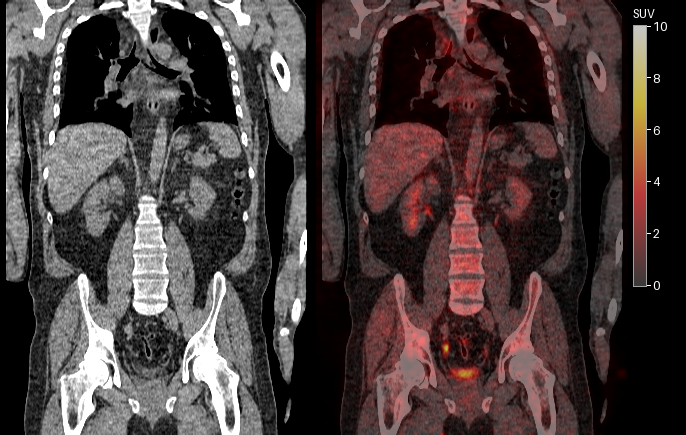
[18F]FDG PET/CT, coronal reformat; CT on the left, PET fused with CT on the right.
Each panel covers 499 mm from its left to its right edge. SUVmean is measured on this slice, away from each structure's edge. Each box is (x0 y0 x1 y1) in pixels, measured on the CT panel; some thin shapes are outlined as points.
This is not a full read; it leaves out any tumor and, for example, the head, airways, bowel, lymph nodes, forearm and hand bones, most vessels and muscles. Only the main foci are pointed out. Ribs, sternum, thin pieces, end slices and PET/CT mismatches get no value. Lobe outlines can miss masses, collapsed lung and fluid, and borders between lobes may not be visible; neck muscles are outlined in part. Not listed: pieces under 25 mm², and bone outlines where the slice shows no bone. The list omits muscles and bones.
The plane lies in the back part of the trunk.
| Structure | Location | Uptake |
|---|---|---|
| left adrenal gland | (171 157 178 171) | - |
| right adrenal gland | (119 150 128 168) | - |
| urinary bladder | (153 367 157 370) | - |
| left kidney | (188 176 215 218) | SUVmean 1.7 |
| right kidney | (82 176 123 235) | SUVmean 1.8 |
| liver | (48 124 126 213) | SUVmean 1.6 |
| left lower lobe | (173 71 236 128) | SUVmean 0.3 |
| right lower lobe | (59 58 131 136) | SUVmean 0.4 |
| left upper lobe | (162 9 225 81) and (181 82 189 85) | SUVmean 0.3 |
| right upper lobe | (66 15 118 72) | SUVmean 0.4 |
| pancreas | (190 154 215 168) | SUVmean 0.8 |
| spleen | (205 122 240 156) | SUVmean 1.0 |
| stomach | (172 133 189 149) | SUVmean 1.0 |
| aorta | (149 116 166 181) and (154 43 170 59) | SUVmean 1.3 |
| left iliac vein | (164 307 177 331) | SUVmean 1.4 |
| portal and splenic vein | (192 144 204 156) | - |
| pulmonary artery | (169 60 185 70) | SUVmean 1.1 |
On PET there is increased uptake at (138 369 158 378), in or next to the urinary bladder (peak SUV 6.4 in this picture). Increased uptake in or close to the right kidney lies at (94 217 97 224); peak SUV 4.6 in this picture.
There is a focus of increased uptake in the chest, right of the midline (peak SUV 3.2 in this picture), at (127 39 134 53).
There is increased uptake outside the named organs at (127 343 131 353) (peak SUV 7.8 in this picture).